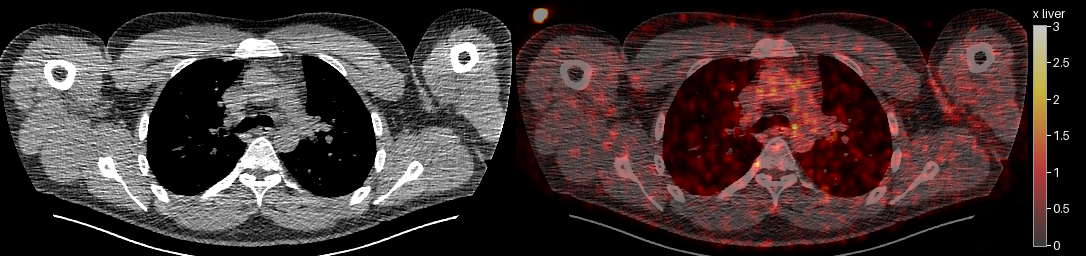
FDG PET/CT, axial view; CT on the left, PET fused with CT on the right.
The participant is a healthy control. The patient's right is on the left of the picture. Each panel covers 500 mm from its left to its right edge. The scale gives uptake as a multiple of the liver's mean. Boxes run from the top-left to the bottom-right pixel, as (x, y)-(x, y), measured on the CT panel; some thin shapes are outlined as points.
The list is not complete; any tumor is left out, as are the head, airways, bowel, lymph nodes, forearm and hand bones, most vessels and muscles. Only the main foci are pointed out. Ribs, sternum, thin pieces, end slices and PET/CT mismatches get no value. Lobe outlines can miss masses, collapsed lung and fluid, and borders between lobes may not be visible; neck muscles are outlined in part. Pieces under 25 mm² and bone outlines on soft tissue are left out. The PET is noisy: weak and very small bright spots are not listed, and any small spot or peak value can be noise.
Chest.
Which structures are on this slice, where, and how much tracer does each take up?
| Structure | Location | Uptake |
|---|---|---|
| left lower lobe | (281, 148)-(360, 196) | mean uptake 0.5 times the liver's |
| right lower lobe | outline (242, 151) (234, 167) (223, 178) (198, 193) (173, 193) (156, 179) (196, 166) (223, 165) | mean uptake 0.4 times the liver's |
| left upper lobe | (298, 56)-(375, 184) | mean uptake 0.4 times the liver's |
| right upper lobe | (147, 59)-(244, 176) | mean uptake 0.3 times the liver's |
| aorta | (244, 68)-(275, 101) and (275, 125)-(298, 151) | mean uptake 0.9 times the liver's |
| pulmonary artery | (277, 84)-(310, 136) | mean uptake 0.7 times the liver's |
| left deep back muscles | (264, 188)-(300, 214) | mean uptake 0.2 times the liver's |
| right deep back muscles | (218, 188)-(254, 213) | mean uptake 0.3 times the liver's |
| left humerus | (450, 43)-(478, 72) | mean uptake 0.1 times the liver's |
| right humerus | (44, 59)-(75, 89) | mean uptake 0.2 times the liver's |
| left scapula | outline (413, 161) (419, 162) (422, 166) (420, 174) (415, 179) (398, 186) (382, 200) (375, 202) (395, 185) | mean uptake 0.5 times the liver's |
| right scapula | outline (107, 156) (111, 157) (117, 173) (130, 193) (145, 209) (131, 197) (119, 181) (101, 172) (98, 161) | mean uptake 0.3 times the liver's |
| sternum | (234, 38)-(280, 57) | - |
| vertebrae (parts of two levels) | (241, 138)-(277, 170) and (241, 174)-(254, 179) and (266, 175)-(277, 180) and outline (240, 177) (254, 183) (258, 181) (265, 183) (277, 178) (279, 180) (263, 192) (260, 205) (258, 205) (257, 195) (250, 187) (241, 182) | mean uptake 0.5 times the liver's |
| right ribs | (172, 58)-(196, 73) and (140, 114)-(148, 137) and (138, 155)-(146, 174) and outline (239, 162) (243, 163) (243, 170) (228, 187) (222, 188) (208, 198) (201, 199) (204, 192) (231, 174) and (151, 184)-(166, 200) | - |
| left ribs | (320, 55)-(344, 73) and (372, 112)-(380, 133) and (375, 149)-(385, 170) and (278, 165)-(303, 191) and (352, 186)-(370, 202) | - |
A focus of increased uptake lies beside the right arm, where the CT shows air, at (17, 8)-(31, 22); peak above 3 times the liver's mean, the top of the scale. Uptake in or beside an arm can be tracer in a vein, in tubing or on the skin.